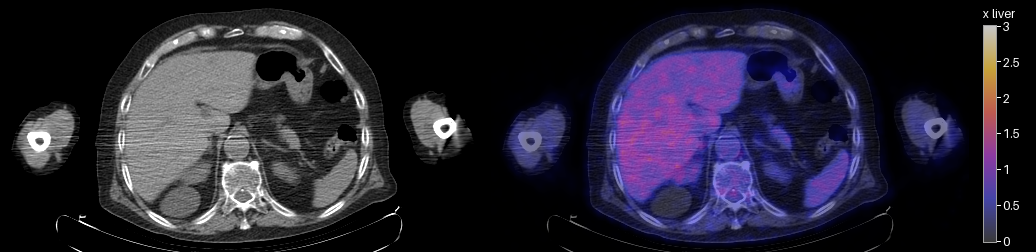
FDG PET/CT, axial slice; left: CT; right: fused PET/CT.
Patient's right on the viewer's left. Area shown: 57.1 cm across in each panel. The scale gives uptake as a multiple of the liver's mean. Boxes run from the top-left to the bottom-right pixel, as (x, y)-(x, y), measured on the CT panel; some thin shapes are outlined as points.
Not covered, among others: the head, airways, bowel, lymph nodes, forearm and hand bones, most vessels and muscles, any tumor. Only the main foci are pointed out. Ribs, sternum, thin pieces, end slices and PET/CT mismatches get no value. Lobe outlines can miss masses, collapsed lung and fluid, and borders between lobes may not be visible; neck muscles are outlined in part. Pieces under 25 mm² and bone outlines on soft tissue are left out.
Abdominal level.
Right adrenal gland at (206, 140)-(212, 153). The left kidney is at (274, 163)-(295, 180). Right kidney at (182, 164)-(209, 184). Liver, (126, 51)-(257, 201), mean uptake on this slice 1.0 times the whole liver's mean. Pancreas: (281, 127)-(299, 146) and (277, 115)-(282, 119). The spleen is at (311, 149)-(357, 207), mean uptake 0.8 times the liver's. The stomach is at (254, 50)-(312, 104), mean uptake 0.4 times the liver's. The aorta is at (224, 135)-(249, 159), mean uptake 0.7 times the liver's. Inferior vena cava at (207, 125)-(214, 131). Portal and splenic vein at (279, 137)-(283, 141). Left deep back muscles (250, 212)-(293, 226): mean uptake 0.3 times the liver's. Right deep back muscles, (200, 214)-(239, 231), mean uptake 0.5 times the liver's. The left humerus is at (433, 118)-(455, 137), mean uptake 0.2 times the liver's. Right humerus (27, 131)-(50, 151): mean uptake 0.2 times the liver's. Sternum at (231, 29)-(240, 35). Vertebrae (parts of two levels), (222, 163)-(265, 214) and (240, 219)-(248, 228), mean uptake 0.7 times the liver's. Right ribs: (140, 63)-(151, 78) and (121, 96)-(130, 113) and (118, 131)-(123, 150) and (122, 166)-(132, 191) and (196, 207)-(215, 223) and (148, 212)-(174, 227). Left ribs: (327, 52)-(343, 73) and (355, 90)-(363, 108) and (362, 129)-(367, 145) and (358, 156)-(367, 178) and (262, 191)-(293, 215) and (320, 202)-(343, 217).